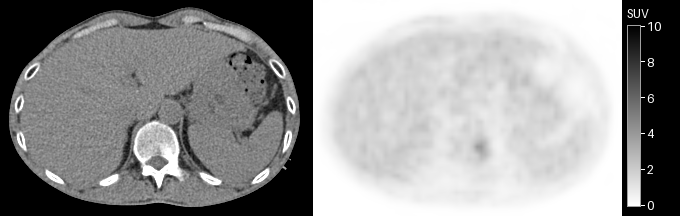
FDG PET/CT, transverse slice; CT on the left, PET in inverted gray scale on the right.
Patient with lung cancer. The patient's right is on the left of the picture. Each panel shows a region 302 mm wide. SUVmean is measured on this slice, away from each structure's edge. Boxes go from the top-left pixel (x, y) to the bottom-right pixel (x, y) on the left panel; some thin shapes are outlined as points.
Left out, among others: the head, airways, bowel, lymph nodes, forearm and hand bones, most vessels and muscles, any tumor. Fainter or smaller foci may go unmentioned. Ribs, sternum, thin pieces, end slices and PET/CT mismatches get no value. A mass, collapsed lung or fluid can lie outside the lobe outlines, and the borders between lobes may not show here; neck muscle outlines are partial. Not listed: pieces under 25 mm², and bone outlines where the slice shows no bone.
Abdominal level.
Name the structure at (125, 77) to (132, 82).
Portal and splenic vein.
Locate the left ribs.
At (270, 60) to (284, 77) and (287, 97) to (294, 113) and (282, 130) to (291, 151) and (253, 169) to (268, 182) and (200, 173) to (220, 184).
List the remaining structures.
Left deep back muscles: (164, 177) to (223, 203); SUVmean 0.6
Aorta: (158, 101) to (181, 123); SUVmean 1.0, below the liver
Spleen: (188, 110) to (283, 179); SUVmean 1.5, similar to the liver
Liver: (22, 27) to (240, 180); SUVmean 1.7
Right ribs: (25, 63) to (38, 79) and (15, 95) to (23, 111) and (18, 130) to (24, 148) and (45, 170) to (61, 182) and (99, 175) to (118, 185)
Right adrenal gland: (125, 126) to (127, 139)
Right deep back muscles: (98, 177) to (154, 199); SUVmean 0.6
Inferior vena cava: (125, 109) to (137, 123)
Stomach: (190, 61) to (254, 128); SUVmean 1.7, similar to the liver
Vertebra: (134, 122) to (185, 187); SUVmean 1.9